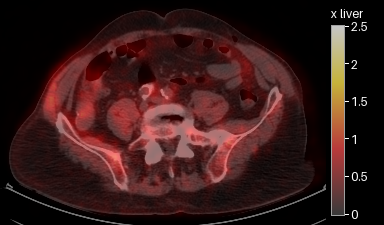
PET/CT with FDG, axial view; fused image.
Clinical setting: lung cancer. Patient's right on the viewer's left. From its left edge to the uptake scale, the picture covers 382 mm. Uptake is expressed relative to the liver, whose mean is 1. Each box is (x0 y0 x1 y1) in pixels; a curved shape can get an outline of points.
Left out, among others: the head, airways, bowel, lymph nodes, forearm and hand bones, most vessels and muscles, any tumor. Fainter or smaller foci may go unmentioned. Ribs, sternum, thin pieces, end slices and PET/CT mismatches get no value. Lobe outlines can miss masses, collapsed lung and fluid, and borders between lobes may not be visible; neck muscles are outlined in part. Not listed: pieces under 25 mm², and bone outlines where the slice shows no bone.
Pelvis.
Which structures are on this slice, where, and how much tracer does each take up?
On this slice:
Left common iliac artery: (161 87 172 98)
Right common iliac artery: (139 84 153 99)
Left common iliac vein: (151 96 165 103)
Right common iliac vein: (139 101 147 110)
Left paraspinal muscles: (177 162 205 189); about 0.3 x liver
Right paraspinal muscles: (130 164 167 194); about 0.3 x liver
Left gluteus maximus: (231 170 240 176)
Left gluteus medius: outline 277,108 280,119 272,134 247,161 233,165 230,157 235,148 253,134; about 0.4 x liver
Right gluteus medius: outline 61,137 97,157 105,165 108,177 103,177 70,157 59,145; about 0.4 x liver
Left psoas muscle: (191 91 225 121); about 0.5 x liver
Left iliacus muscle: (223 118 256 131)
Right psoas muscle: (107 100 137 137); about 0.7 x liver
Right iliacus muscle: (86 138 106 146)
Left iliac bone: outline 275,87 280,94 277,104 255,129 231,148 225,163 225,174 220,180 213,182 206,168 217,149 221,133 225,131 234,135 241,134 255,126 262,118 268,96; about 0.6 x liver
Right iliac bone: outline 59,113 81,140 118,154 127,179 126,189 121,189 115,183 108,166 98,155 60,132 56,125; about 0.7 x liver
Sacrum: (197 130 220 145)
Vertebrae (parts of two levels): (144 105 182 118) and (129 121 203 156) and (151 146 160 162); about 0.6 x liver